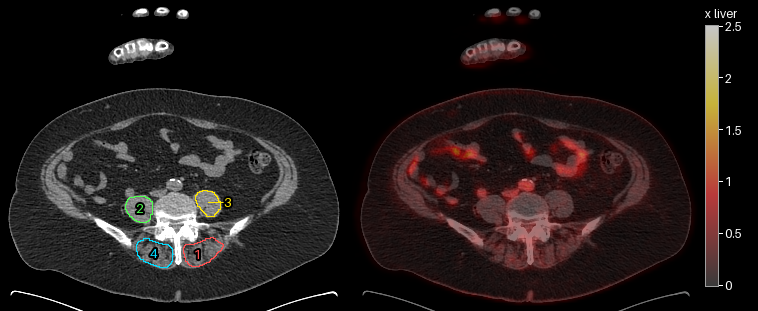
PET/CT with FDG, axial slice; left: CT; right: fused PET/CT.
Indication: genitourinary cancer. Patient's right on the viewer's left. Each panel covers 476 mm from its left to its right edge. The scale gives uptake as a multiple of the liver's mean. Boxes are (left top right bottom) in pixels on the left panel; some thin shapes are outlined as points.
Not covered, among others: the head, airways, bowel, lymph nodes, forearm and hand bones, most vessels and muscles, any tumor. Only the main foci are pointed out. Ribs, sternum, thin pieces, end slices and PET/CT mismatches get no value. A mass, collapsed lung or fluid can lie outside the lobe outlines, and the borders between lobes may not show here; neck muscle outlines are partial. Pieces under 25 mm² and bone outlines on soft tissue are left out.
Level of the iliac crests.
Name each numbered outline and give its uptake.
1: left paraspinal muscles, about 0.3 x liver
2: right psoas muscle, about 0.2 x liver
3: left psoas muscle, about 0.2 x liver
4: right paraspinal muscles, about 0.3 x liver
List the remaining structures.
Left common iliac artery: (176 180 182 189)
Right common iliac artery: (167 180 172 188)
Left iliac bone: outline 249,215 251,216 243,229 234,235 227,235 225,239 225,236 229,234 230,229 237,222
Right iliac bone: outline 88,213 120,230 130,240 130,247 123,245 113,235 106,232; about 0.3 x liver
Vertebrae (parts of two levels): outline 157,211 162,211 171,217 193,213 196,222 209,224 209,227 197,230 194,237 186,230 181,231 178,264 174,253 176,246 172,233 168,230 161,240 157,239 153,233 144,230 147,226 157,223 and (182 231 193 241) and (167 232 170 236); about 0.3 x liver